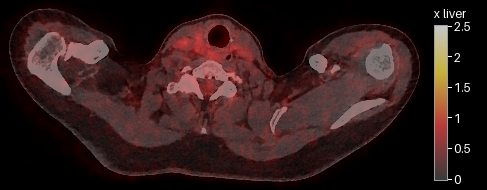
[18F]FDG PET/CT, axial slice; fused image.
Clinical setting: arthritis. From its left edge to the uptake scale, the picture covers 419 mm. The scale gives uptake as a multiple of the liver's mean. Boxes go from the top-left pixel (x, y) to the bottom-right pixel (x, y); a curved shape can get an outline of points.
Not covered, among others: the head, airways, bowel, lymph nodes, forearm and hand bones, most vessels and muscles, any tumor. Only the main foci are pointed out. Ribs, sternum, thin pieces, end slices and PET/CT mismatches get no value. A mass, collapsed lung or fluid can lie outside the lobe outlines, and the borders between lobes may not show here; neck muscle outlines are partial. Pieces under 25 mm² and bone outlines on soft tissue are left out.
The slice passes through the thoracic inlet.
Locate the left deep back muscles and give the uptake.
At (211, 99) to (240, 131); mean uptake 0.3 times the liver's.
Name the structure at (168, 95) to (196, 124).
Right deep back muscles, mean uptake 0.3 times the liver's.
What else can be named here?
Right thyroid lobe: (196, 34) to (204, 50)
Right scapula: (27, 32) to (72, 97); mean uptake 0.2 times the liver's
Right clavicle: (64, 40) to (111, 62); mean uptake 0.2 times the liver's
Left scapula: outline (359, 101) (375, 101) (375, 103) (338, 128) (330, 129) (348, 107) and (327, 61) to (353, 80) and (273, 109) to (289, 128); mean uptake 0.2 times the liver's
Left clavicle: (308, 54) to (327, 71)
Left humerus: (362, 41) to (395, 83); mean uptake 0.1 times the liver's
Vertebrae (parts of two levels): (186, 61) to (238, 82) and (167, 80) to (197, 94) and (222, 84) to (237, 96) and (187, 87) to (200, 94) and (213, 87) to (232, 97) and (199, 127) to (206, 134); mean uptake 0.5 times the liver's